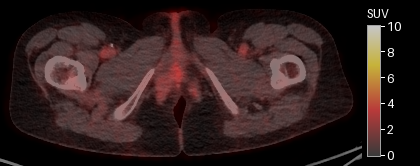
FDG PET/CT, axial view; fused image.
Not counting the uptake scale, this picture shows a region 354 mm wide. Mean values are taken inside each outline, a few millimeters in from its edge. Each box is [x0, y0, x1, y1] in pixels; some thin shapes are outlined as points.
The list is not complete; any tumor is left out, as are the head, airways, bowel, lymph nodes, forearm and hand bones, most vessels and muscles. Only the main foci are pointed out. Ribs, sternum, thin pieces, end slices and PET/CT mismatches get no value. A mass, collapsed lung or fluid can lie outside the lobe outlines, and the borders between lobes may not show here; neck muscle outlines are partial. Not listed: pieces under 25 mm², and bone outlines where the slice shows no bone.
Pelvic level.
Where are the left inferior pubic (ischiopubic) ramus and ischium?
Outline 204,67 214,74 237,106 238,113 232,113 225,105 204,71.
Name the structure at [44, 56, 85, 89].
Right femur, SUVmean 1.1.
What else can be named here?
Left gluteus maximus: [224, 94, 307, 136]; SUVmean 0.7
Left femur: [270, 55, 305, 88]; SUVmean 1.0
Right gluteus maximus: [52, 101, 139, 141]; SUVmean 0.7
Right inferior pubic (ischiopubic) ramus and ischium: outline 151,69 154,71 134,107 123,119 115,119 114,111 132,95; SUVmean 1.1
Right iliopsoas: [78, 50, 96, 67]; SUVmean 0.8